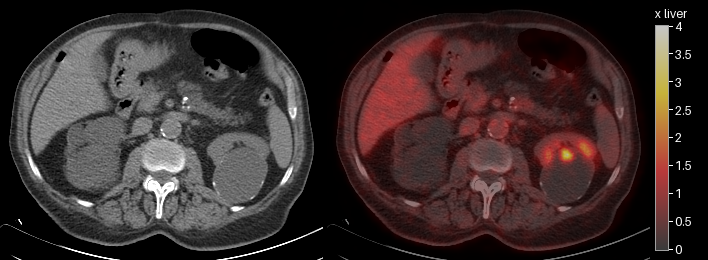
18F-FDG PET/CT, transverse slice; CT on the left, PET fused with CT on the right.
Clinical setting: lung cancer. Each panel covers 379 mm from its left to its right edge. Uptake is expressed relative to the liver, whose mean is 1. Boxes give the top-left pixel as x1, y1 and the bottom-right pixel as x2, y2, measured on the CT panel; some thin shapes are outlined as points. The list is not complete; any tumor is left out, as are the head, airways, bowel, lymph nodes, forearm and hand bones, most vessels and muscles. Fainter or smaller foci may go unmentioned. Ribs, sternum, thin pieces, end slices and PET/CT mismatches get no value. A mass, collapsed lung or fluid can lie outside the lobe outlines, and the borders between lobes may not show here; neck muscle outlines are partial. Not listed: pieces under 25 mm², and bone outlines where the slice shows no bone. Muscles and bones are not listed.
Abdominal level.
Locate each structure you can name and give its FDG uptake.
On this slice:
- Gallbladder: x1=92 y1=49 x2=106 y2=80; mean uptake 0.3 times the liver's
- Left kidney: x1=207 y1=133 x2=266 y2=180; mean uptake 1.0 times the liver's
- Right kidney: x1=65 y1=128 x2=113 y2=172
- Liver: x1=31 y1=32 x2=112 y2=154; here 1.0 times the whole liver's mean
- Pancreas: outline 179,82 191,85 192,90 199,92 205,103 220,109 231,108 234,114 250,116 242,123 230,125 215,120 208,114 198,113 191,108 189,96 180,93 and x1=136 y1=81 x2=159 y2=112; mean uptake 0.6 times the liver's
- Spleen: x1=267 y1=105 x2=291 y2=167
- Stomach: x1=116 y1=40 x2=168 y2=77; mean uptake 0.5 times the liver's
- Aorta: x1=160 y1=119 x2=181 y2=137; mean uptake 0.8 times the liver's
- Inferior vena cava: x1=133 y1=117 x2=151 y2=134; mean uptake 0.7 times the liver's
- Portal and splenic vein: x1=151 y1=92 x2=163 y2=104
Increased uptake in or close to the left kidney lies at x1=235 y1=149 x2=244 y2=159 and x1=254 y1=145 x2=261 y2=152; brightest of these: peak uptake 3.5 times the liver's mean.